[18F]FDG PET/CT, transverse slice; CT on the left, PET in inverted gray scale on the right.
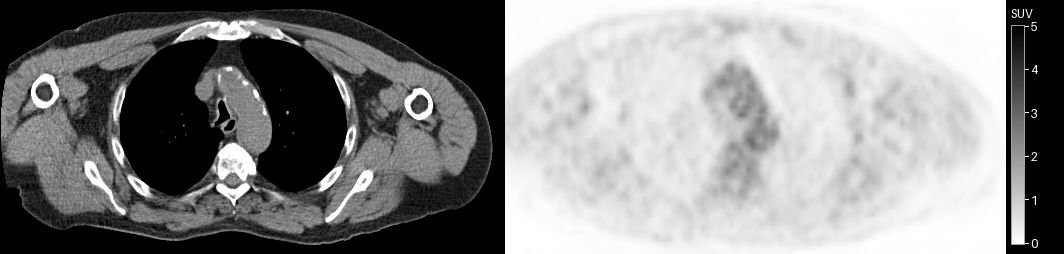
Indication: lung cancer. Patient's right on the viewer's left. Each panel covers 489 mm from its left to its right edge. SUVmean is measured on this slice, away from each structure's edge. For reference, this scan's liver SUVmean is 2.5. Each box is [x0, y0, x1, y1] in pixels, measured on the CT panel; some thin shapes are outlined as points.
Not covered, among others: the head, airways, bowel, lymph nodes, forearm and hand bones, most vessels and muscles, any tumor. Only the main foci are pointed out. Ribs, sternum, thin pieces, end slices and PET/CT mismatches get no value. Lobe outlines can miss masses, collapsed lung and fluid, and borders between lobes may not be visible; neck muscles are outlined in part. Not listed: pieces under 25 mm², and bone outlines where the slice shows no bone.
Chest.
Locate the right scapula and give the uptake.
Outline 87,160 94,163 115,203 124,210 123,213 115,207 103,189 91,182 85,171; SUVmean about 1.2.
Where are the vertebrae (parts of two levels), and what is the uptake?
At [221, 144, 245, 152] and [218, 151, 251, 180] and [217, 184, 250, 204]; SUVmean about 1.9.
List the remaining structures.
Left upper lobe: [241, 39, 345, 181]; SUVmean about 0.5, well below the liver
Left ribs: [272, 30, 297, 44] and [334, 74, 348, 107] and [345, 127, 354, 153] and [318, 167, 340, 190] and [251, 168, 255, 175]
Left deep back muscles: [238, 194, 271, 217]; SUVmean about 0.7
Right upper lobe: [121, 40, 222, 192]; SUVmean about 0.5, well below the liver
Left scapula: outline 367,169 372,172 368,185 363,190 352,194 340,211 332,219 326,220 341,204 362,172; SUVmean about 1.3
Right deep back muscles: [197, 194, 230, 217]; SUVmean about 0.8
Left lower lobe: [274, 170, 322, 190]
Right ribs: [114, 87, 123, 120] and [112, 139, 123, 164] and [129, 176, 151, 196] and [194, 188, 205, 194]
Aorta: [218, 68, 271, 153]; SUVmean about 2.0, below the liver
Sternum: [211, 22, 247, 39]
Left humerus: [405, 88, 432, 119]; SUVmean about 0.8
Right humerus: [31, 73, 58, 107]; SUVmean about 0.6